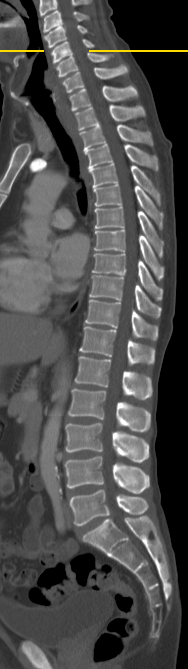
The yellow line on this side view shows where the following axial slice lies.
The line runs through the body of C5.
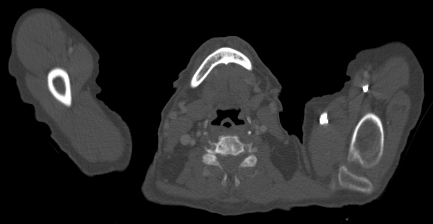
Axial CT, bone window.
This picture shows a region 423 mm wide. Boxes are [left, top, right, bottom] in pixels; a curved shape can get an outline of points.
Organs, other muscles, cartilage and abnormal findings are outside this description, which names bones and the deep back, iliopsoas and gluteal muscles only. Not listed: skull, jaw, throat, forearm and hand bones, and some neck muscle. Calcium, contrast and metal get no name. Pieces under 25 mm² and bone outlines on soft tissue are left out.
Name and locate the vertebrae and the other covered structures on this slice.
Anatomy:
- C5: [202, 136, 257, 168] and [239, 158, 255, 166] and [222, 173, 226, 185] and [234, 176, 238, 185]
- Part of C6: [248, 155, 255, 160]
- Left humerus: [345, 111, 383, 168]
- Right humerus: [47, 66, 71, 107]
- Left scapula: [338, 165, 372, 192]
- Left paraspinal muscles (part): [242, 178, 252, 189]